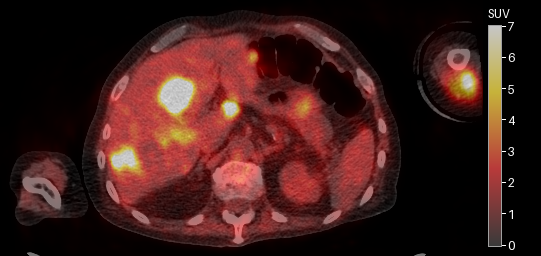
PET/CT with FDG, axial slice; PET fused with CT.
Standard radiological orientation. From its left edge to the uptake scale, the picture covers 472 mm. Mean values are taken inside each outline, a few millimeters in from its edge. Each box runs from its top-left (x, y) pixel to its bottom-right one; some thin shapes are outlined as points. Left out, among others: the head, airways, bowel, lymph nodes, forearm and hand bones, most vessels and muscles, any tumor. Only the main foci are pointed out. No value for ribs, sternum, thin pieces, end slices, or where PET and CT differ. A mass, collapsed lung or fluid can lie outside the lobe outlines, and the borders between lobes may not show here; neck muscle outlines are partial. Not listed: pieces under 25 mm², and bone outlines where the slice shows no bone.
Abdomen.
Outlined structures:
Left adrenal gland: (262, 142) to (279, 154)
Right adrenal gland: (192, 153) to (210, 177)
Left kidney: (279, 161) to (321, 202); SUVmean 2.2
Liver: (108, 35) to (258, 202) and (303, 99) to (311, 108); SUVmean 2.2 away from the foci
Pancreas: (268, 126) to (274, 131)
Spleen: (328, 129) to (373, 208); SUVmean 1.9
Stomach: (252, 89) to (331, 145); SUVmean 1.7; in or next to it: peak SUV 4.4 in this picture
Aorta: (229, 136) to (253, 158); SUVmean 1.9
Inferior vena cava: (202, 135) to (224, 152); SUVmean 2.1
Portal and splenic vein: (199, 109) to (207, 114)
Left deep back muscles: (245, 216) to (284, 237); SUVmean 1.5
Right deep back muscles: (195, 218) to (231, 237); SUVmean 1.6
Left humerus: (447, 49) to (469, 80); SUVmean 1.0
Right humerus: (23, 177) to (60, 208); SUVmean 0.5
Vertebrae (parts of two levels): (214, 161) to (261, 189) and (223, 210) to (227, 218) and (226, 215) to (250, 243); SUVmean 2.5
Right ribs: (112, 76) to (128, 98) and (103, 124) to (110, 138) and (98, 152) to (104, 168) and (106, 181) to (117, 202) and (132, 210) to (148, 222) and (188, 215) to (203, 225)
Left ribs: (357, 69) to (373, 92) and (379, 119) to (385, 131) and (379, 150) to (384, 166) and (360, 186) to (371, 205) and (325, 210) to (341, 222) and (271, 212) to (287, 222)
There is a focus of increased uptake in the liver (peak above SUV 7, the top of the scale), at (157, 76) to (195, 116). A focus of increased uptake lies in the liver, at (110, 146) to (139, 171); peak above SUV 7, the top of the scale. A focus of increased uptake lies in the liver, at (221, 101) to (237, 117); peak above SUV 7, the top of the scale. There is a focus of increased uptake in the left arm or shoulder (peak above SUV 7, the top of the scale), at (452, 71) to (475, 96). Focal uptake in the liver, at (170, 129) to (193, 142): peak SUV 5.3 in this picture. Focal uptake in the liver, at (161, 138) to (167, 145): peak SUV 5.1 in this picture.